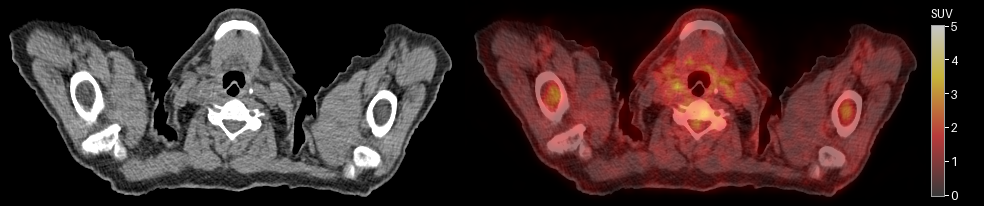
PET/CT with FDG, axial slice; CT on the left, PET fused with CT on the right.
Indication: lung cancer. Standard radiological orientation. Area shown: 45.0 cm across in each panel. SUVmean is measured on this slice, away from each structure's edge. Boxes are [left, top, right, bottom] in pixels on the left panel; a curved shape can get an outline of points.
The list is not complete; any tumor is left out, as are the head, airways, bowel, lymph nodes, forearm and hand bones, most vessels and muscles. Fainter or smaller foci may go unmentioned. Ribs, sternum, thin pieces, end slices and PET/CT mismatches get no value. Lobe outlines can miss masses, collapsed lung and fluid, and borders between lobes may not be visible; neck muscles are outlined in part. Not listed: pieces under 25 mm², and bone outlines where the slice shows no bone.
Level of the middle cervical spine.
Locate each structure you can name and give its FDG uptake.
[{"structure": "left clavicle", "location": "[346, 166, 353, 175]"}, {"structure": "right clavicle", "location": "[114, 141, 124, 156]"}, {"structure": "left humerus", "location": "[366, 90, 396, 138]", "uptake": "SUVmean 1.7"}, {"structure": "right humerus", "location": "[70, 71, 103, 125]", "uptake": "SUVmean 1.8"}, {"structure": "left scapula", "location": "[355, 146, 380, 167]", "uptake": "SUVmean 0.8"}, {"structure": "right scapula", "location": "[82, 124, 118, 153]", "uptake": "SUVmean 1.1"}, {"structure": "cervical vertebra", "location": "[209, 100, 261, 138]", "uptake": "SUVmean 2.5"}]